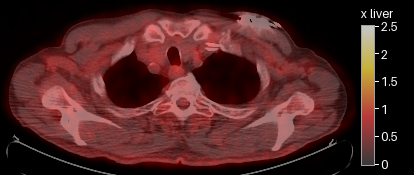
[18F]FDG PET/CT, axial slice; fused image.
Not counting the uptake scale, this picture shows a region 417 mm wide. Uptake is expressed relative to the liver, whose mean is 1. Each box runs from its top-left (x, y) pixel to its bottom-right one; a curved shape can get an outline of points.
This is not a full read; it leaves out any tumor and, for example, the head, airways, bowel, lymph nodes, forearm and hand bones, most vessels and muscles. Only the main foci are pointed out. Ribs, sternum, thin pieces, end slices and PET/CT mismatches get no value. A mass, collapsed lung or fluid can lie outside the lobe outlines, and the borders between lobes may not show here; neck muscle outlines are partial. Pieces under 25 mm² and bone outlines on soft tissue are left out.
Level of the thoracic inlet.
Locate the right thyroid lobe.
At (156, 42) to (172, 63).
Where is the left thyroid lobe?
At (173, 40) to (192, 61).
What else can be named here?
Right scapula: outline (54, 86) (63, 88) (71, 97) (82, 102) (92, 114) (108, 121) (94, 120) (88, 123) (83, 129) (83, 143) (80, 147) (62, 127) (58, 116) (42, 103) (42, 97); mean uptake 0.5 times the liver's
Right ribs: outline (133, 39) (136, 40) (129, 54) (113, 62) (115, 54) and (94, 77) to (105, 95) and outline (167, 92) (168, 96) (165, 99) (145, 113) (125, 117) (113, 111) (117, 108) (143, 106) (163, 98)
Right upper lobe: (105, 53) to (167, 106); mean uptake 0.2 times the liver's
Left deep back muscles: (186, 116) to (209, 138); mean uptake 0.5 times the liver's
Vertebrae (parts of two levels): (169, 76) to (196, 93) and (153, 94) to (212, 119)
Right clavicle: (140, 24) to (164, 42); mean uptake 0.7 times the liver's
Left clavicle: (193, 25) to (212, 40)
Sternum: (159, 20) to (199, 37)
Left ribs: (215, 40) to (230, 50) and (257, 63) to (268, 89) and outline (199, 91) (204, 97) (221, 106) (253, 110) (237, 118) (214, 112) (199, 101) (197, 97)
Left scapula: (253, 92) to (313, 154); mean uptake 0.5 times the liver's
Right deep back muscles: (151, 114) to (176, 138); mean uptake 0.5 times the liver's
Right humerus: (41, 85) to (53, 96)
Left upper lobe: (195, 52) to (258, 103); mean uptake 0.2 times the liver's